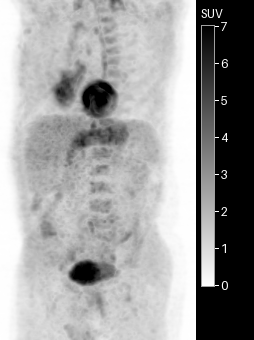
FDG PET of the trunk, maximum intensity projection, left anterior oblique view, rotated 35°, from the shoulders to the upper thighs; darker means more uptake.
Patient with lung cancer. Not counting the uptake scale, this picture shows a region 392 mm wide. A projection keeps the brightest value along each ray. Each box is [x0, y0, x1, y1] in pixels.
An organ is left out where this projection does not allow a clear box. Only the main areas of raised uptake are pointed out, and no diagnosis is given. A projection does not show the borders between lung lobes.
[{"structure": "heart", "location": "[53, 71, 121, 121]", "uptake": "peak above SUV 7, the top of the scale"}, {"structure": "liver", "location": "[21, 113, 105, 199]", "uptake": "projected value about SUV 2.5"}, {"structure": "spleen", "location": "[119, 118, 160, 171]", "uptake": "projected value about SUV 2.0"}, {"structure": "stomach", "location": "[56, 117, 131, 174]", "uptake": "peak SUV 6.2 in this picture"}, {"structure": "urinary bladder", "location": "[65, 258, 117, 292]", "uptake": "peak above SUV 7, the top of the scale"}]
An area of increased uptake lies in the chest, near the midline, covering [49, 59, 87, 108]; peak SUV 6.4 in this picture. There is a focus of increased uptake in the lower neck, left of the midline (peak SUV 4.9 in this picture), at [108, 0, 124, 12]. There is a focus of increased uptake in the chest, near the midline (peak SUV 3.9 in this picture), at [100, 54, 107, 79]. There is a focus of increased uptake in the lower neck, right of the midline (peak SUV 3.8 in this picture), at [72, 0, 83, 10].